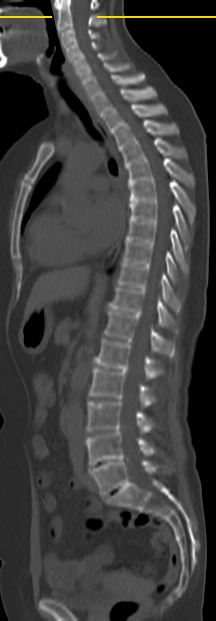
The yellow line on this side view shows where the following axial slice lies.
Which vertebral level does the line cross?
Level: C2.
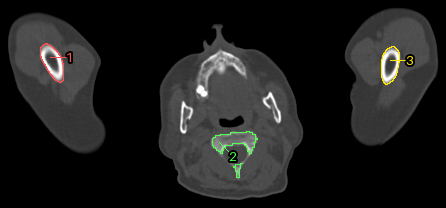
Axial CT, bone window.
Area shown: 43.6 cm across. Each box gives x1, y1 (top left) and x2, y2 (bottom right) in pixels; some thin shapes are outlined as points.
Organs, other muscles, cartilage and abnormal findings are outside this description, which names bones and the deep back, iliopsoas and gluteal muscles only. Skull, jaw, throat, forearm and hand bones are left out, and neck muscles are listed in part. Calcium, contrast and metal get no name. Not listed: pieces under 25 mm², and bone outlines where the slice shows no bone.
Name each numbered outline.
1: right humerus
2: C2 vertebra
3: left humerus